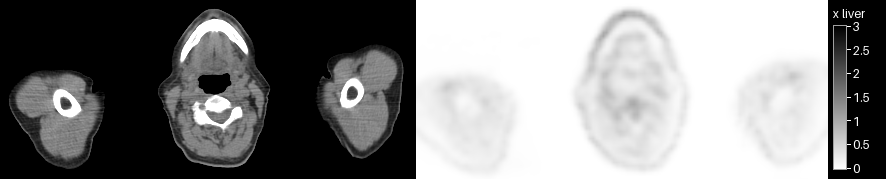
FDG PET/CT, transverse slice; left: CT; right: PET, darker meaning more uptake.
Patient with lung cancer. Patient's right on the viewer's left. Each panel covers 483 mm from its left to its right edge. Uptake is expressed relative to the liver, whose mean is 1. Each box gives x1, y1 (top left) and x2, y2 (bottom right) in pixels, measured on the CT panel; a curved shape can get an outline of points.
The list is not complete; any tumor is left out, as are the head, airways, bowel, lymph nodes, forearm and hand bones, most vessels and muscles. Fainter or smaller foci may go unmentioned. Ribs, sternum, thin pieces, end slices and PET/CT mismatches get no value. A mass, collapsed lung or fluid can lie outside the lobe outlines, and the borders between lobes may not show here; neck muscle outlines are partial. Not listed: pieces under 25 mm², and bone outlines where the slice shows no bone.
Level of the middle cervical spine.
Structures:
- Left humerus: x1=341 y1=77 x2=363 y2=107; mean uptake 0.3 times the liver's
- Right humerus: x1=53 y1=89 x2=79 y2=116; mean uptake 0.3 times the liver's
- Cervical vertebrae (parts of two levels): x1=204 y1=95 x2=229 y2=111 and x1=192 y1=102 x2=208 y2=122 and x1=228 y1=107 x2=241 y2=122 and x1=206 y1=117 x2=222 y2=126; mean uptake 0.9 times the liver's